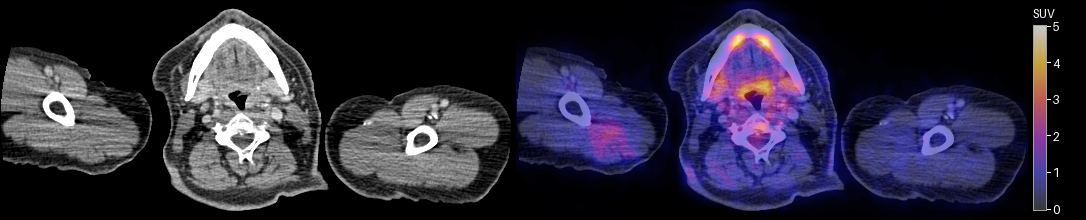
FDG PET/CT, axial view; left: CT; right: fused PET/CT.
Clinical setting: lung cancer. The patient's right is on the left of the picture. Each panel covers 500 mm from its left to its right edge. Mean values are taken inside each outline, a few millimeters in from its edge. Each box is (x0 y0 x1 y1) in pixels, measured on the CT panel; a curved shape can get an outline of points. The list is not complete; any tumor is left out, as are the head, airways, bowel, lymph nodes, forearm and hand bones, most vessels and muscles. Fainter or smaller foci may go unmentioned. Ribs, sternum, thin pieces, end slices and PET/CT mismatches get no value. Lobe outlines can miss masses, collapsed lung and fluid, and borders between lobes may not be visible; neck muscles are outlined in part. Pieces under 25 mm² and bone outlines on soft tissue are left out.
Level of the middle cervical spine.
Structures:
- Left humerus: (405 126 437 155); SUVmean 0.9
- Right humerus: (43 92 74 127); SUVmean 0.8
- Cervical vertebra: (214 114 268 162); SUVmean 2.0
There is a focus of increased uptake at the level of the middle of the neck, over 4 cm in front of the spine, near the midline (peak SUV 4.7 in this picture), at (242 36 253 48). A focus of increased uptake lies at the level of the middle of the neck, over 4 cm in front of the spine, at (216 35 226 46); peak SUV 4.5 in this picture. A focus of increased uptake lies at the level of the middle of the neck, near the midline, in front of the spine, at (239 81 252 91); peak SUV 4.2 in this picture.